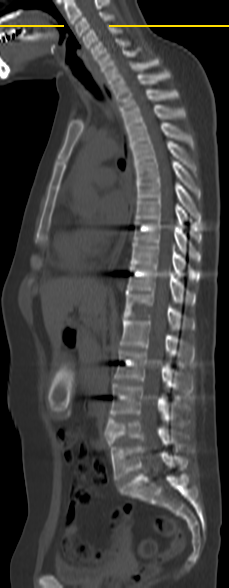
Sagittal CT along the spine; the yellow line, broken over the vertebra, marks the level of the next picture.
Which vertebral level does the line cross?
The line runs through the body of C3.
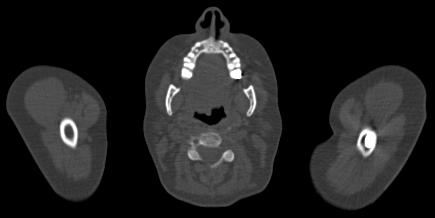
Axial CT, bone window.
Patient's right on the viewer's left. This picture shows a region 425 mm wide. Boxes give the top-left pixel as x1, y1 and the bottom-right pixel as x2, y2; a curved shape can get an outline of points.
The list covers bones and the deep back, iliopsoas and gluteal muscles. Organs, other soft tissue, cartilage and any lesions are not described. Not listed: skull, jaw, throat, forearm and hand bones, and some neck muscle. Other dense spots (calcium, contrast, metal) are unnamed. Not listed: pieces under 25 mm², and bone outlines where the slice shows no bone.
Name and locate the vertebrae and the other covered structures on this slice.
Anatomy:
- C3 vertebra: x1=187 y1=132 x2=221 y2=160
- Part of C4: x1=210 y1=150 x2=234 y2=168
- Left humerus: x1=357 y1=127 x2=376 y2=157
- Right humerus: x1=59 y1=116 x2=77 y2=148